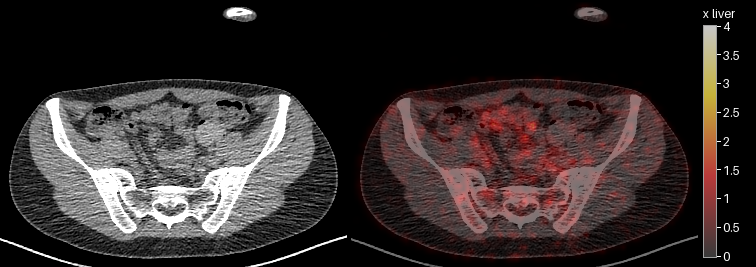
18F-FDG PET/CT, transverse slice; CT on the left, PET fused with CT on the right.
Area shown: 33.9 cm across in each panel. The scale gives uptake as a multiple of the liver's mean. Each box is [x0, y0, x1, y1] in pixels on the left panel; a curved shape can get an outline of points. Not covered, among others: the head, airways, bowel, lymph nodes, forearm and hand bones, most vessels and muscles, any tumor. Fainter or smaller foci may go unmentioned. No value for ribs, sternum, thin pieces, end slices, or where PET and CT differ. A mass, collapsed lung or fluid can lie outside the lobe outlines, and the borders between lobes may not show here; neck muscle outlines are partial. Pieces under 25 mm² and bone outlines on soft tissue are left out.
The slice passes through the pelvis.
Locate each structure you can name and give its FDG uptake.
Anatomy and uptake:
- Left iliac vein: [204, 154, 219, 165]
- Right iliac vein: [123, 151, 134, 162]
- Left deep back muscles: [175, 220, 200, 238]; mean uptake 0.1 times the liver's
- Right deep back muscles: [138, 219, 165, 236]; mean uptake 0.2 times the liver's
- Left gluteus maximus: [226, 192, 283, 231]; mean uptake 0.2 times the liver's
- Right gluteus maximus: outline 56,189 105,215 114,228 114,234 103,233 64,210 53,196; mean uptake 0.2 times the liver's
- Left gluteus medius: outline 301,117 308,120 311,132 311,153 305,168 291,181 270,188 238,207 236,203 257,169 289,147; mean uptake 0.2 times the liver's
- Right gluteus medius: outline 33,137 37,137 50,154 69,163 83,175 100,195 102,207 86,204 44,176 30,151; mean uptake 0.2 times the liver's
- Left gluteus minimus: outline 290,108 297,114 296,133 285,150 272,156 272,152 283,141
- Right gluteus minimus: outline 44,117 48,118 52,141 58,150 75,165 59,159 47,150 43,137
- Left iliopsoas: [215, 105, 278, 164]; mean uptake 0.3 times the liver's
- Right iliopsoas: [64, 125, 126, 167]; mean uptake 0.3 times the liver's
- Left ilium: outline 281,94 289,97 282,139 251,169 225,222 214,233 204,230 203,222 220,202 220,185 226,169 248,165 277,128; mean uptake 0.3 times the liver's
- Right ilium: outline 52,98 58,98 58,117 72,150 93,168 111,168 109,174 117,183 117,199 135,225 129,233 124,233 110,218 109,209 89,172 56,144 46,107; mean uptake 0.5 times the liver's
- Sacrum: [110, 169, 225, 228]; mean uptake 0.6 times the liver's